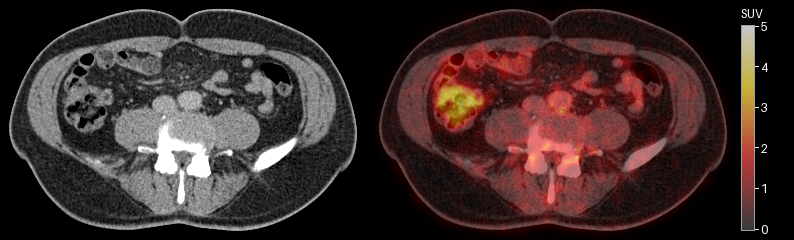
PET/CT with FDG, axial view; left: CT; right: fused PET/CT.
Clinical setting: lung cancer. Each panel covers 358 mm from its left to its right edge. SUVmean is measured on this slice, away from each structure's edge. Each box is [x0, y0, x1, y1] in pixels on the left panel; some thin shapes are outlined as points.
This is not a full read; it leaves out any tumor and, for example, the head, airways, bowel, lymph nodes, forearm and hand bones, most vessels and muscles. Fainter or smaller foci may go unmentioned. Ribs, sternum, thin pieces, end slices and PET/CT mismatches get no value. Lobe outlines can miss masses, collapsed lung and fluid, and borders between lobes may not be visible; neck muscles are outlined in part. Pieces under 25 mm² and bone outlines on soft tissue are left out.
Level of the iliac crests.
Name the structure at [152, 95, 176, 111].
IVC, mean SUV 1.1.
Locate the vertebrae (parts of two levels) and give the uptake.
Outline 163,128 167,129 172,140 201,145 199,151 207,155 210,169 207,176 192,160 199,154 184,148 171,150 173,159 161,168 155,168 159,154 154,151 143,153 139,148 158,148 and [222, 151, 231, 154] and [162, 161, 176, 173] and [188, 163, 202, 176] and [179, 181, 184, 202]; mean SUV 2.1.
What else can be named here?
Right iliac bone: [94, 160, 99, 164]
Left iliac bone: outline 294,137 295,145 284,156 268,167 252,171 255,161 263,152 278,148; mean SUV 1.0
Left paraspinal muscles: [188, 174, 242, 213]; mean SUV 0.8
Aorta: [180, 91, 201, 108]; mean SUV 1.6
Right paraspinal muscles: [122, 166, 176, 210]; mean SUV 0.9
Right psoas muscle: [115, 108, 158, 147]; mean SUV 0.8
Left psoas muscle: [215, 109, 256, 147]; mean SUV 0.9